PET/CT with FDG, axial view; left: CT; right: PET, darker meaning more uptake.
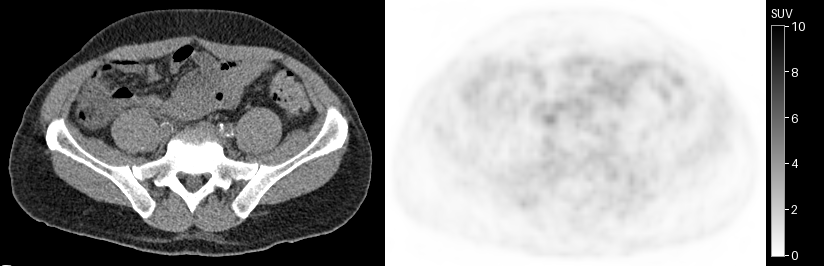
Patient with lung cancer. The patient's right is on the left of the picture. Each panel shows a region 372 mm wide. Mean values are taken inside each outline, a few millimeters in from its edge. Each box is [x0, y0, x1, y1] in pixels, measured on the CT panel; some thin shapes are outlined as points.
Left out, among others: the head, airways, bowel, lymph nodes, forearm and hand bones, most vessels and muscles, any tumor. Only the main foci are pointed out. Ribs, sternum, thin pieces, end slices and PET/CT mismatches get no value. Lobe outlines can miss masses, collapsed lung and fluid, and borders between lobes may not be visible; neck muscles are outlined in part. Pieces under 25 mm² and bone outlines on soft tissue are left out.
The slice passes through the pelvis.
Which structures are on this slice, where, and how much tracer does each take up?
Left iliac artery: [220, 122, 234, 137]. Right iliac artery: [160, 119, 169, 128]. Left iliac vein at [198, 122, 229, 146]. Right iliac vein at [158, 127, 168, 141]. Left paraspinal muscles [198, 195, 232, 231]: mean SUV 0.9. Right paraspinal muscles, [155, 195, 188, 229], mean SUV 0.7. Left gluteus medius [263, 150, 340, 205]: mean SUV 0.7. The right gluteus medius is at [49, 152, 126, 203], mean SUV 0.7. The left iliopsoas muscle is at [235, 109, 322, 163], mean SUV 0.9. Right iliopsoas muscle, [72, 109, 157, 163], mean SUV 0.9. The left iliac bone is at outline 330,106 336,107 346,122 342,145 295,166 268,187 246,217 237,215 232,203 260,167 277,166 306,149 320,134, mean SUV 1.3. Right iliac bone, outline 55,118 63,119 69,134 90,155 109,166 128,166 132,177 154,201 148,217 143,217 133,208 129,198 111,178 47,145 47,129, mean SUV 1.2. The sacrum is at [132, 139, 257, 211], mean SUV 1.8.